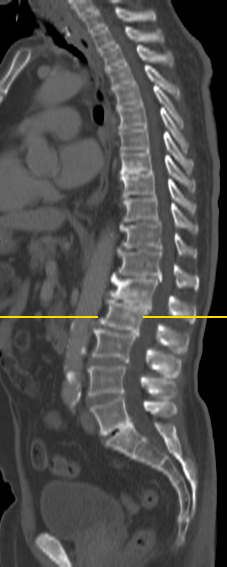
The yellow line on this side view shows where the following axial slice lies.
The line crosses the L2 vertebral body.
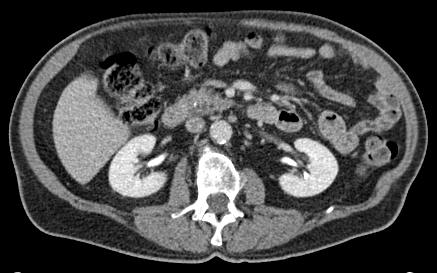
Transverse CT slice, soft-tissue window.
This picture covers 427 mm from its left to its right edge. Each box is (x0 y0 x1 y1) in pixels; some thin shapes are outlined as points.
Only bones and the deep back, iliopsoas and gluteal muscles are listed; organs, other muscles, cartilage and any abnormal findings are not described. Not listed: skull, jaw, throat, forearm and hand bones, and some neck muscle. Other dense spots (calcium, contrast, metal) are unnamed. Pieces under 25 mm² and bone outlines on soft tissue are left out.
The part of L1 is at (212 214 234 244) and (203 213 214 223). The L2 vertebra is at (172 150 242 220). Left paraspinal muscles: (226 216 296 249). The right paraspinal muscles are at (140 217 208 249). The left psoas muscle is at (244 171 263 204). Right psoas muscle: (169 160 188 204).